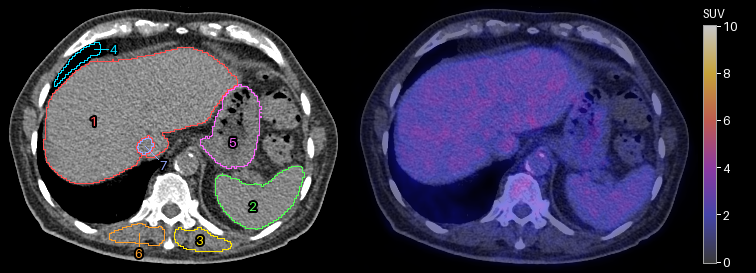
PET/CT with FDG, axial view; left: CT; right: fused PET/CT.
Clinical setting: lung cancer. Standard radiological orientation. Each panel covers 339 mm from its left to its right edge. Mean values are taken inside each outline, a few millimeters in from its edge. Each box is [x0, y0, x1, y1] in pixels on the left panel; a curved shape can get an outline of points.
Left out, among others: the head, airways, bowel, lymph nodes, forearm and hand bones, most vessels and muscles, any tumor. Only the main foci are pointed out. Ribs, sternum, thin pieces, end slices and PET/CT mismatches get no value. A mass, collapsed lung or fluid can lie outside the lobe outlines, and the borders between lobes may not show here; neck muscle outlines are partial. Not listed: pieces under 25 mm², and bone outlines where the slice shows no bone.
Lower chest and upper abdomen.
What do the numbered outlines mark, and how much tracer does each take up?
1: liver, SUVmean 2.6
2: spleen, SUVmean 2.4, similar to the liver
3: left deep back muscles, SUVmean 1.0
4: right middle lobe
5: stomach, SUVmean 2.0, below the liver
6: right deep back muscles, SUVmean 1.1
7: inferior vena cava
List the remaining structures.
Right lower lobe: outline 38,133 40,155 47,168 60,181 78,189 105,192 154,164 139,206 128,217 116,222 85,222 69,214 61,208 41,177; SUVmean 0.8, well below the liver
Aorta: [174, 150, 197, 174]; SUVmean 2.2, below the liver
Vertebrae (parts of two levels): [146, 173, 194, 228] and [165, 241, 171, 248]; SUVmean 2.6
Right ribs: [66, 31, 93, 54] and [40, 83, 48, 105] and [32, 132, 36, 152] and [38, 179, 53, 205] and [129, 201, 150, 222] and [75, 221, 94, 232]
Left ribs: [267, 44, 281, 62] and [302, 93, 308, 112] and [308, 138, 313, 157] and [302, 176, 310, 198] and [190, 204, 222, 234] and [252, 221, 281, 239]